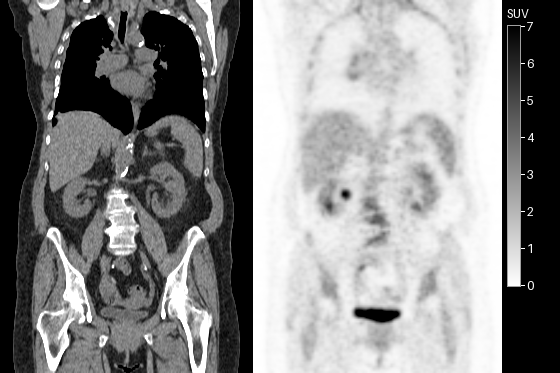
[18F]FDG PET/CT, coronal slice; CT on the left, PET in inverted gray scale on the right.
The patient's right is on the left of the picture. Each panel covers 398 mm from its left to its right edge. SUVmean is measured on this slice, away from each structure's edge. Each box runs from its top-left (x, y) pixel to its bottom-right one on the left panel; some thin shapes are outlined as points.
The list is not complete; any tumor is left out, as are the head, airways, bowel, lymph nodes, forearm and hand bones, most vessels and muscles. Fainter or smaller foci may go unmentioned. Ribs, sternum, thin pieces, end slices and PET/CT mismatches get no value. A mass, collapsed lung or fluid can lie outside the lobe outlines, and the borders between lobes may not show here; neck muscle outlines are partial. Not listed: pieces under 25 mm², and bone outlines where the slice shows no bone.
The plane lies in the middle of the trunk.
Structures:
- Left adrenal gland: (142, 144) to (150, 156)
- Urinary bladder: (100, 307) to (147, 320); peak above SUV 7, the top of the scale
- Left kidney: (150, 161) to (185, 216); SUVmean 2.6, above the liver
- Right kidney: (62, 178) to (91, 216); SUVmean 2.8, above the liver
- Liver: (48, 111) to (119, 190); SUVmean 2.2
- Left lower lobe: (138, 81) to (204, 130); SUVmean 0.5, well below the liver
- Right lower lobe: (54, 81) to (132, 132) and (52, 118) to (54, 125); SUVmean 0.6, well below the liver
- Right middle lobe: (60, 67) to (104, 87); SUVmean 0.6, well below the liver
- Left upper lobe: (140, 11) to (202, 87); SUVmean 0.5, well below the liver
- Right upper lobe: (63, 17) to (111, 68); SUVmean 0.5, well below the liver
- Spleen: (152, 116) to (202, 177) and (156, 144) to (159, 147); SUVmean 2.5, similar to the liver
- Stomach: (144, 127) to (156, 136)
- Left thyroid lobe: (128, 4) to (134, 16)
- Right thyroid lobe: (115, 7) to (118, 12) and (113, 0) to (116, 5)
- Left atrium: (112, 69) to (144, 95); SUVmean 1.4, below the liver
- Aorta: (115, 139) to (131, 175) and (126, 32) to (143, 44); SUVmean 1.9, similar to the liver
- Left iliac vein: (139, 251) to (151, 269)
- Right iliac vein: (99, 255) to (106, 265)
- Inferior vena cava: (100, 133) to (110, 156)
- Pulmonary artery: (100, 54) to (127, 70) and (135, 49) to (155, 61); SUVmean 1.7, below the liver
- Left gluteus medius: (193, 240) to (214, 303); SUVmean 1.0
- Right gluteus medius: (32, 240) to (53, 314); SUVmean 0.8
- Left gluteus minimus: (187, 266) to (202, 305); SUVmean 0.8
- Right gluteus minimus: (46, 259) to (66, 308); SUVmean 1.0
- Left iliopsoas: outline (135, 202) (137, 202) (142, 209) (155, 221) (162, 236) (165, 252) (168, 255) (180, 242) (185, 242) (186, 244) (186, 248) (181, 255) (181, 258) (177, 265) (167, 275) (162, 273) (142, 239) (142, 234) (140, 233) (140, 221) (137, 214) (135, 213) (137, 211) (138, 204); SUVmean 0.9
- Right iliopsoas: (62, 212) to (103, 273); SUVmean 0.8
- Left ilium and acetabulum: outline (191, 227) (198, 227) (203, 237) (195, 244) (186, 262) (186, 297) (176, 297) (169, 305) (167, 303) (164, 306) (164, 318) (162, 318) (161, 306) (167, 279) (187, 250) (187, 232); SUVmean 2.2
- Left inferior pubic (ischiopubic) ramus: (143, 334) to (151, 344)
- Right ilium and acetabulum: outline (49, 227) (55, 227) (59, 232) (59, 241) (67, 260) (82, 277) (91, 315) (90, 321) (81, 321) (82, 315) (86, 316) (85, 311) (81, 310) (81, 307) (73, 301) (65, 301) (63, 297) (63, 292) (67, 286) (67, 281) (65, 280) (67, 276) (56, 247) (52, 240) (46, 237); SUVmean 2.0
- Right inferior pubic (ischiopubic) ramus: (99, 336) to (106, 346)
- Sacrum: (115, 249) to (130, 254)
- Right clavicle: (83, 0) to (89, 3)
- Left femur: (168, 296) to (210, 372); SUVmean 1.3
- Right femur: (37, 300) to (83, 372); SUVmean 1.3
- Right humerus: (37, 0) to (58, 8); SUVmean 1.0
- Left scapula: outline (196, 0) (210, 0) (213, 46) (216, 60) (213, 74) (211, 74) (213, 56) (206, 29) (207, 17); SUVmean 1.1
- Vertebrae (parts of four levels): (114, 189) to (119, 190) and (106, 195) to (128, 213) and (106, 210) to (137, 230) and (106, 229) to (136, 246); SUVmean 3.1
- Right ribs: (85, 15) to (95, 20) and (72, 22) to (78, 27) and (62, 34) to (68, 40) and (58, 47) to (62, 53) and (55, 62) to (59, 68) and (55, 77) to (58, 85) and (54, 88) to (58, 96) and (48, 111) to (52, 119) and (46, 135) to (48, 143) and (45, 163) to (47, 168)
- Left ribs: (159, 9) to (169, 14) and (178, 17) to (186, 21) and (189, 24) to (194, 31) and (196, 36) to (200, 44) and (200, 52) to (203, 61) and (201, 67) to (206, 76) and (203, 88) to (206, 98) and (205, 112) to (208, 121) and (205, 139) to (208, 145) and (204, 169) to (208, 175)
Increased uptake in or close to the left kidney lies at (161, 206) to (166, 209); peak SUV 4.1 in this picture. Increased uptake in or close to the right kidney lies at (72, 201) to (78, 211) and (88, 189) to (95, 198); brightest of these: peak above SUV 7, the top of the scale.
There is a focus of increased uptake in the lower neck, left of the midline (peak SUV 3.5 in this picture), at (153, 0) to (158, 3).